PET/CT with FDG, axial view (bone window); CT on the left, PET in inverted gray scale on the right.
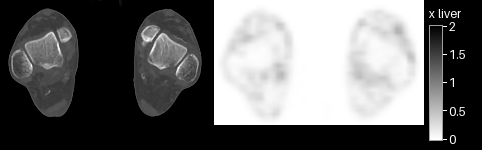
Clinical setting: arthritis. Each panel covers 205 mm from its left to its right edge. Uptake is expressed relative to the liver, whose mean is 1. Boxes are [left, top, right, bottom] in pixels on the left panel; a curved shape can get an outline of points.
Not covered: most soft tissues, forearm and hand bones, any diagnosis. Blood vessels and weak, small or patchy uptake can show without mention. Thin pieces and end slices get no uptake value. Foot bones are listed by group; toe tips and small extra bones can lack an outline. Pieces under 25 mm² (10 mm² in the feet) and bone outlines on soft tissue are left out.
Ankle or foot level.
Structures:
- Left fibula: [176, 53, 198, 80]; mean uptake 0.1 times the liver's
- Right fibula: [12, 49, 34, 77]; mean uptake 0.1 times the liver's
- Left tibia: [141, 24, 161, 48]; mean uptake 0.1 times the liver's
- Right tibia: [55, 27, 71, 48]
- Left tarsal bones: [147, 29, 189, 72]; mean uptake 0.1 times the liver's
- Right tarsal bones: [24, 29, 64, 72]; mean uptake 0.1 times the liver's